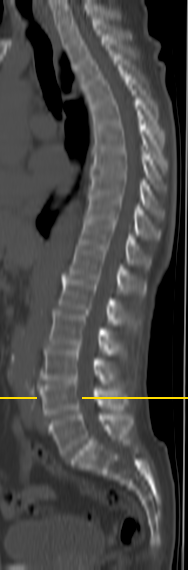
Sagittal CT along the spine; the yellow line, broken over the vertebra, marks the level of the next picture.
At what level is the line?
The slice is at L4.
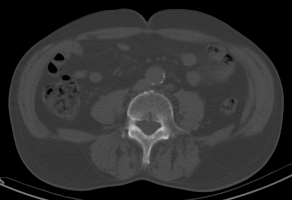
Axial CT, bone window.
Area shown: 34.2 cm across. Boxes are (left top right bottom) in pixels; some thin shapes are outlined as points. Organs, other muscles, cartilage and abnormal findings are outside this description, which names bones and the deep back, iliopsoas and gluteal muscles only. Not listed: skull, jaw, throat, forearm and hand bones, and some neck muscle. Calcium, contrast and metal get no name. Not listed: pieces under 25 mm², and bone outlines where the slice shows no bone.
On this slice:
- L4: (127 90 186 163)
- Left paraspinal muscles: (153 141 199 178)
- Right paraspinal muscles: (91 137 140 176)
- Left psoas muscle: (177 92 202 128)
- Right psoas muscle: (94 91 124 122)